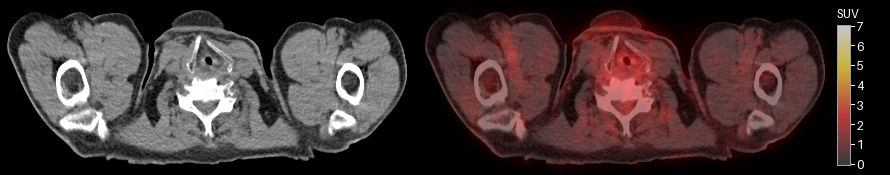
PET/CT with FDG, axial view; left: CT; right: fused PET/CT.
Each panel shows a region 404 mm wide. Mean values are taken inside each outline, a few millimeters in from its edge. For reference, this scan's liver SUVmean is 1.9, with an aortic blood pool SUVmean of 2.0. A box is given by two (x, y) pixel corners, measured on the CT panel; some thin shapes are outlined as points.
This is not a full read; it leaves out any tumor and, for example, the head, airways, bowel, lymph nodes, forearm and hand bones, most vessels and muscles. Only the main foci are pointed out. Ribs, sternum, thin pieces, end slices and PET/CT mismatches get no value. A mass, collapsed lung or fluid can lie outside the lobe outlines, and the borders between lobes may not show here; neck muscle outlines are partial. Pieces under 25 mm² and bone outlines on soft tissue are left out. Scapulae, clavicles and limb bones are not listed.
Level of the lower cervical spine.
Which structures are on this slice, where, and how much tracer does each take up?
Left deep back muscles (part), (214, 115)-(242, 139), SUVmean 1.1. Right deep back muscles (part), (173, 115)-(201, 139), SUVmean 1.2. Cervical vertebrae (parts of two levels), outline (194, 79) (215, 79) (217, 86) (233, 83) (228, 89) (233, 94) (223, 88) (221, 97) (191, 99) (193, 106) (203, 115) (210, 115) (219, 106) (231, 107) (211, 118) (211, 135) (206, 134) (205, 124) (195, 112) (180, 106) (177, 97) (177, 93) (185, 98) (191, 92) (185, 86) (190, 87) and (219, 96)-(235, 106), SUVmean 2.0.
Focal uptake in the lower neck, near the midline, in front of the spine, at (198, 54)-(204, 60): peak SUV 2.9 in this picture.